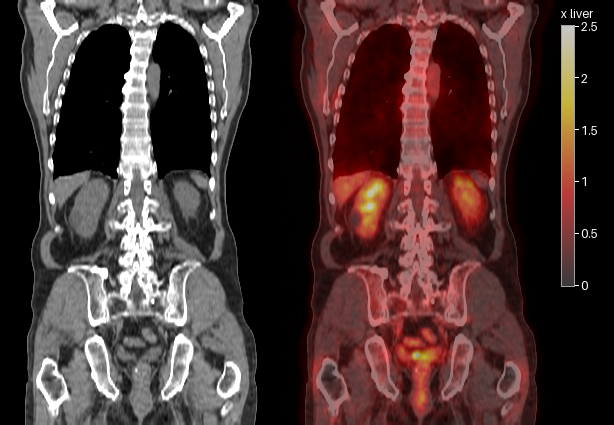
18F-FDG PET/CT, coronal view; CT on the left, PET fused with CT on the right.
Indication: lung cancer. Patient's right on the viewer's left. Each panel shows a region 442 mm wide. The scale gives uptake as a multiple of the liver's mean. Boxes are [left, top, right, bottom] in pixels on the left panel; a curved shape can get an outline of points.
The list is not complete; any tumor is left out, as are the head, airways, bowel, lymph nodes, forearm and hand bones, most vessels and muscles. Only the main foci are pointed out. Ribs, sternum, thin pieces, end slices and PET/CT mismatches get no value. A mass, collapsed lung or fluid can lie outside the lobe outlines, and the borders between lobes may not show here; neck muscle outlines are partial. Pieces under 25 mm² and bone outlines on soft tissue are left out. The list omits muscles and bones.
The plane lies in the back part of the trunk.
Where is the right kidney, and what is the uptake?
At [69, 178, 108, 236]; mean uptake 1.4 times the liver's.
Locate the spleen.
At [191, 172, 207, 186].
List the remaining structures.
Left kidney: [173, 181, 200, 215]; mean uptake 1.2 times the liver's
Left upper lobe: [154, 22, 204, 77]; mean uptake 0.3 times the liver's
Liver: [55, 172, 90, 208]; here 1.1 times the whole liver's mean
Right lower lobe: [53, 75, 124, 177]; mean uptake 0.4 times the liver's
Left lower lobe: [151, 50, 210, 177]; mean uptake 0.3 times the liver's
Right upper lobe: [63, 25, 130, 99]; mean uptake 0.3 times the liver's
Aorta: [146, 62, 160, 102]
On PET there is increased uptake at [85, 203, 93, 208] and [87, 184, 98, 196], in or next to the right kidney (brightest of these: peak above 2.5 times the liver's mean, the top of the scale).
There is increased uptake at [133, 353, 139, 358] (peak above 2.5 times the liver's mean, the top of the scale).